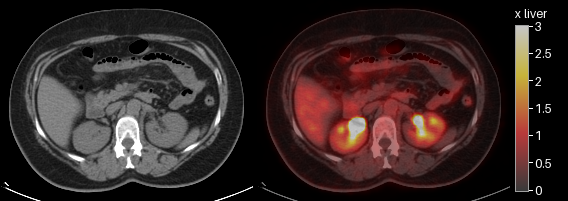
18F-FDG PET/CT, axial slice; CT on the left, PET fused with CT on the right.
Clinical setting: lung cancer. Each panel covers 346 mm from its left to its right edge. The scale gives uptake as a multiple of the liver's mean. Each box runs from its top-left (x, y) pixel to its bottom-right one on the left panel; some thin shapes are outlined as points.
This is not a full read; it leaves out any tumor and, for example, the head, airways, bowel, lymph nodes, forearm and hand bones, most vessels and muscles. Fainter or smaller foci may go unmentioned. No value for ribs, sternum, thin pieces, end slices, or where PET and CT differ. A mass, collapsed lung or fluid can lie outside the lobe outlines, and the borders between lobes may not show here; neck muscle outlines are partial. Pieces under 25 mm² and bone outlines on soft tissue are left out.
Abdominal level.
Structures:
Left kidney: (146, 112) to (185, 146); mean uptake 1.4 times the liver's
Right kidney: (73, 121) to (110, 153); mean uptake 1.5 times the liver's
Liver: (37, 76) to (80, 146); mean uptake on this slice 1.0 times the whole liver's mean
Pancreas: (96, 90) to (122, 105); mean uptake 0.6 times the liver's
Spleen: (178, 128) to (204, 147)
Aorta: (127, 99) to (140, 114); mean uptake 0.7 times the liver's
Inferior vena cava: (106, 102) to (119, 113)
Left deep back muscles: (134, 151) to (172, 174); mean uptake 0.3 times the liver's
Right deep back muscles: (85, 155) to (124, 177); mean uptake 0.4 times the liver's
Vertebrae (parts of two levels): (114, 117) to (141, 156) and (126, 159) to (133, 167); mean uptake 0.8 times the liver's
Right ribs: (36, 119) to (44, 137) and (69, 154) to (83, 161)
Left ribs: (215, 70) to (221, 82) and (215, 110) to (219, 124) and (185, 143) to (197, 151)
Increased uptake in or close to the left kidney lies at (156, 115) to (169, 136) and (175, 119) to (177, 122); brightest of these: peak over 3 x liver, where the scale ends. Increased uptake in or close to the right kidney lies at (91, 117) to (108, 143); peak over 3 x liver, where the scale ends.